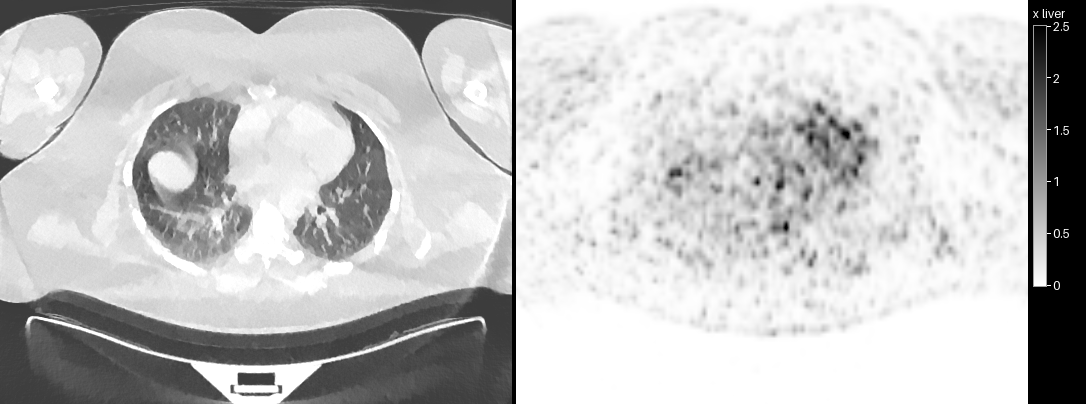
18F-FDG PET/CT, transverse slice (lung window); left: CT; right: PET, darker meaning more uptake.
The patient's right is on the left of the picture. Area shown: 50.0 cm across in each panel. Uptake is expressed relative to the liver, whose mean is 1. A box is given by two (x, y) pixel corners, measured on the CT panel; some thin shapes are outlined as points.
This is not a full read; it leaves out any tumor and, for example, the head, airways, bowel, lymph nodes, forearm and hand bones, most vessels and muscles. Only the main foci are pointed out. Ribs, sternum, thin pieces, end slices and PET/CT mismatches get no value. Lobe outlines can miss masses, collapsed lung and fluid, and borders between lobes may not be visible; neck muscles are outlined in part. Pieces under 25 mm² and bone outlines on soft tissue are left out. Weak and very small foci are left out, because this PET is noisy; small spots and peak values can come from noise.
Lower chest and upper abdomen.
Liver, (149, 152)-(190, 187), mean uptake on this slice 1.1 times the whole liver's mean. The left lower lobe is at (293, 205)-(375, 262), mean uptake 0.3 times the liver's. Right lower lobe (132, 160)-(251, 262): mean uptake 0.4 times the liver's. The right middle lobe is at (133, 96)-(238, 171), mean uptake 0.3 times the liver's. Left upper lobe (319, 102)-(392, 234): mean uptake 0.3 times the liver's. The myocardium is at (298, 126)-(354, 177), mean uptake 1.4 times the liver's. Left atrium, (243, 163)-(311, 194), mean uptake 0.8 times the liver's. Right atrium, (229, 107)-(267, 159), mean uptake 0.7 times the liver's. The left ventricle is at (320, 144)-(336, 159) and (298, 144)-(307, 155). The right ventricle is at (264, 96)-(333, 135), mean uptake 0.9 times the liver's. The aorta is at (279, 193)-(300, 216), mean uptake 0.8 times the liver's. The left deep back muscles are at (272, 260)-(310, 283), mean uptake 0.2 times the liver's. The right deep back muscles are at (217, 257)-(262, 283), mean uptake 0.2 times the liver's. The left humerus is at (465, 79)-(487, 102), mean uptake 0.4 times the liver's. The right humerus is at (35, 77)-(57, 101), mean uptake 0.2 times the liver's. Left scapula at (418, 237)-(429, 257). Vertebrae (parts of two levels), outline (262, 206) (269, 206) (281, 215) (281, 245) (297, 252) (297, 262) (290, 262) (280, 253) (267, 257) (257, 251) (243, 260) (236, 257) (238, 251) (255, 242) (253, 218) and (265, 260)-(269, 268), mean uptake 1.0 times the liver's. Right ribs at (155, 98)-(177, 115) and (123, 160)-(131, 183) and (132, 207)-(143, 231) and (244, 234)-(250, 244) and outline (160, 250) (166, 250) (167, 253) (174, 257) (187, 261) (195, 269) (197, 267) (199, 271) (186, 271) (178, 268) (164, 259). Left ribs: (357, 110)-(387, 145) and (391, 189)-(399, 211) and (375, 229)-(387, 251) and (285, 235)-(289, 243) and (295, 251)-(303, 258) and (323, 261)-(353, 274).